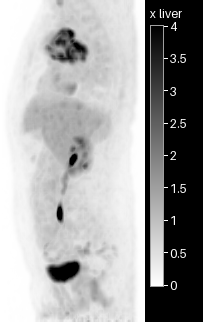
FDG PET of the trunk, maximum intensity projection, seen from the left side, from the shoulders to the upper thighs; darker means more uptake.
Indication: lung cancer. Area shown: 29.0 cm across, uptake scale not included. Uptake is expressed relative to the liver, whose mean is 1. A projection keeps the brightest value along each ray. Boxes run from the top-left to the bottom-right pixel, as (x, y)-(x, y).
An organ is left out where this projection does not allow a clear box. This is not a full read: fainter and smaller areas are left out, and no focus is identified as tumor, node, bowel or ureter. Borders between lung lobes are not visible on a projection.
Liver (19, 94)-(106, 177): around 1.2 on the scale as projected. The bladder is at (44, 259)-(85, 285), peak above the display maximum of 4 x liver. Kidney region (59, 124)-(95, 187): peak above the display maximum of 4 x liver.
An area of increased uptake lies at the level of the chest, covering (44, 26)-(89, 65); peak above the display maximum of 4 x liver.
Further increased uptake at (56, 204)-(63, 222) (peak above the display maximum of 4 x liver) lies outside the named organs, though on this projection it may overlap them.